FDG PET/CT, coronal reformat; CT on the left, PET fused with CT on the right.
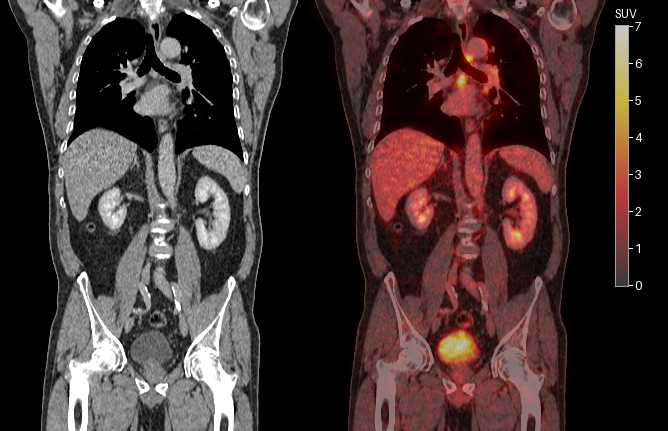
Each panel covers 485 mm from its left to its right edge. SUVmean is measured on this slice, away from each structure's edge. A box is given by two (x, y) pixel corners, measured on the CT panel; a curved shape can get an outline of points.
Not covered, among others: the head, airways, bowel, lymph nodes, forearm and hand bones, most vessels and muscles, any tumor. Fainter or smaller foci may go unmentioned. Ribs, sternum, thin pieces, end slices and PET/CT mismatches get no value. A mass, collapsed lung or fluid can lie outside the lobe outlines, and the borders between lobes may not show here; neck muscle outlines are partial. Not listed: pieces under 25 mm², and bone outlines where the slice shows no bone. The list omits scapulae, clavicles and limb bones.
The plane lies in the middle of the trunk.
Right adrenal gland at (130, 154)-(138, 168). Left kidney, (194, 176)-(229, 248), SUVmean 2.5, similar to the liver. The right kidney is at (98, 187)-(126, 229), SUVmean 2.3, similar to the liver. Liver, (63, 129)-(136, 220), SUVmean 2.4. The left lower lobe is at (176, 82)-(242, 160), SUVmean 0.5, well below the liver. Right lower lobe (68, 99)-(156, 151): SUVmean 0.4, well below the liver. Right middle lobe (76, 88)-(125, 113): SUVmean 0.3, well below the liver. Left upper lobe (166, 13)-(231, 87): SUVmean 0.5, well below the liver. The right upper lobe is at (76, 19)-(143, 104), SUVmean 0.3, well below the liver. Spleen, (193, 146)-(245, 192), SUVmean 1.9, below the liver. The left atrium is at (139, 88)-(168, 113), SUVmean 2.0, below the liver. The aorta is at (157, 131)-(175, 198) and (160, 39)-(180, 57), SUVmean 1.9, below the liver. Left iliac or femoral artery at (171, 281)-(179, 306). Right iliac or femoral artery: (139, 283)-(149, 308) and (134, 307)-(142, 312). Left iliac or femoral vein (157, 279)-(173, 299) and (179, 311)-(187, 334): SUVmean 1.5, below the liver. Right iliac or femoral vein (141, 266)-(148, 286) and (124, 317)-(133, 331): SUVmean 1.3, below the liver. Pulmonary artery (122, 81)-(142, 93) and (174, 66)-(191, 81) and (129, 73)-(133, 76): SUVmean 1.8, below the liver. Left gluteus medius, (229, 287)-(248, 364), SUVmean 0.8. Right gluteus medius, (56, 285)-(79, 359), SUVmean 0.8. Left gluteus minimus, (219, 313)-(234, 366), SUVmean 0.8. Right gluteus minimus (74, 298)-(89, 351): SUVmean 0.9. Left iliopsoas, (176, 229)-(224, 334), SUVmean 0.9. The right iliopsoas is at (90, 229)-(143, 334) and (91, 380)-(95, 393), SUVmean 0.9. Left hip bone, outline (230, 275) (234, 279) (234, 286) (223, 309) (222, 319) (219, 324) (218, 353) (215, 357) (205, 353) (197, 357) (192, 363) (191, 361) (189, 364) (189, 376) (185, 376) (185, 354) (190, 348) (193, 339) (215, 318) (216, 313) (223, 304) (227, 295) (228, 277) and (155, 382)-(167, 396), SUVmean 0.9. Right hip bone outline (82, 272) (86, 274) (87, 293) (99, 318) (122, 347) (125, 364) (121, 370) (113, 368) (112, 358) (107, 351) (96, 349) (93, 344) (88, 307) (84, 294) (80, 289) (80, 283) (77, 282) (77, 277) and (135, 379)-(147, 393): SUVmean 0.9. Vertebrae (parts of five levels), (139, 0)-(160, 6) and (145, 6)-(158, 20) and (157, 204)-(168, 222) and (152, 229)-(166, 244) and (154, 253)-(170, 258), SUVmean 1.4. Right ribs at (101, 17)-(114, 23) and (84, 36)-(90, 44) and (76, 56)-(81, 65) and (72, 73)-(78, 81) and (70, 92)-(75, 98) and (68, 107)-(74, 113) and (66, 122)-(72, 132) and (61, 141)-(65, 151) and (59, 169)-(62, 177) and (60, 197)-(64, 205). The left ribs are at (185, 9)-(200, 18) and (213, 30)-(219, 36) and (224, 45)-(229, 53) and (230, 58)-(236, 66) and (232, 75)-(237, 81) and (232, 88)-(237, 98) and (233, 105)-(238, 117) and (238, 127)-(242, 140) and (243, 152)-(247, 164) and (244, 186)-(248, 194).
On PET there is increased uptake at (206, 230)-(212, 237), in or next to the left kidney (peak SUV 4.7 in this picture). On PET there is increased uptake at (113, 217)-(116, 220), in or next to the right kidney (peak SUV 4.4 in this picture).
A focus of increased uptake lies in the chest, near the midline, next to the left atrium, at (149, 75)-(159, 87); peak SUV 6.9 in this picture. A focus of increased uptake lies in the chest, near the midline, next to the aorta, at (157, 54)-(165, 61); peak SUV 5.1 in this picture. A focus of increased uptake lies in the chest, left of the midline, at (175, 86)-(179, 93); peak SUV 3.9 in this picture.
There is also increased uptake at (132, 332)-(165, 361) (peak SUV 6.7 in this picture).